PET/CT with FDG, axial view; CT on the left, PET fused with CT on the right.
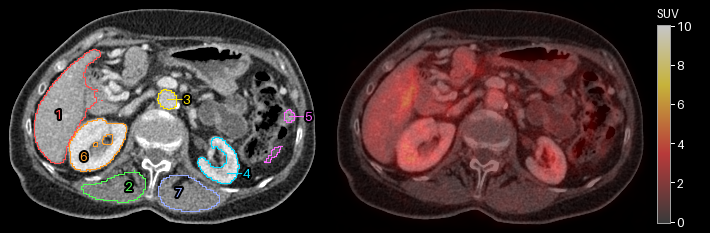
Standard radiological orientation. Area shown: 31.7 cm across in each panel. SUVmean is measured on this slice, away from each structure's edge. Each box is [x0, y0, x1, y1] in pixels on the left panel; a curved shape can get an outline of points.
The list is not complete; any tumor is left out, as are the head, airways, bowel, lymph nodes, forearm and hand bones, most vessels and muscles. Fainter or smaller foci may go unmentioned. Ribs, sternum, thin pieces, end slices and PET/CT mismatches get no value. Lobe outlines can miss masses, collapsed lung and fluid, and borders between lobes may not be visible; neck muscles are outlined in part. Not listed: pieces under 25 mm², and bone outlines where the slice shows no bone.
The slice passes through the abdomen.
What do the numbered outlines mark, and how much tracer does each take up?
1: liver, SUVmean 2.3 away from the focus
2: right deep back muscles, SUVmean 0.7
3: aorta, SUVmean 2.5
4: left kidney, SUVmean 2.5
5: spleen
6: right kidney, SUVmean 3.1
7: left deep back muscles, SUVmean 0.9
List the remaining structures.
Stomach: [175, 44, 250, 82]; SUVmean 1.5
Left psoas: [183, 147, 185, 156]
Right psoas: [126, 138, 131, 151]
Vertebrae (parts of two levels): [149, 110, 170, 117] and [137, 137, 180, 151] and outline 143,160 148,160 155,166 161,161 171,163 170,168 161,169 156,175 151,196 149,191 151,172 143,168 141,165
Right ribs: [38, 83, 45, 94] and [26, 120, 31, 134] and [43, 163, 53, 173] and [86, 177, 100, 180]
Left ribs: [297, 129, 300, 143] and [258, 178, 271, 186] and [221, 189, 236, 191]
On PET there is increased uptake at [77, 155, 86, 161], in or next to the right kidney (peak SUV 4.4 in this picture).
Focal uptake in the liver, at [74, 85, 87, 107]: peak SUV 4.6 in this picture.